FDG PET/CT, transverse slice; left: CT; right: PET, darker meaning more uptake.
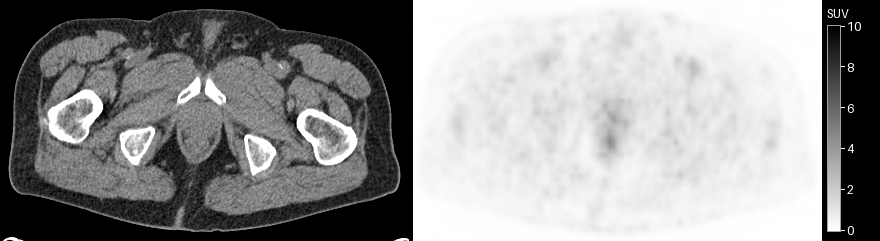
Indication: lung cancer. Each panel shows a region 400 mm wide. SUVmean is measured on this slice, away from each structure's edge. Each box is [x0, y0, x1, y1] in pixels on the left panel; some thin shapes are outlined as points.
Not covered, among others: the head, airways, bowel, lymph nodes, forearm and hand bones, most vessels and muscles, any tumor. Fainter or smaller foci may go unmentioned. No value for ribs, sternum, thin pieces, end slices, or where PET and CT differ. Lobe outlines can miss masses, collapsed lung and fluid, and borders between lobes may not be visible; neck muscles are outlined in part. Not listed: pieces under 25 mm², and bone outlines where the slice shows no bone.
Pelvic level.
[{"structure": "left gluteus maximus", "location": "[208, 161, 363, 211]", "uptake": "SUVmean 0.7"}, {"structure": "right gluteus maximus", "location": "[39, 144, 170, 199]", "uptake": "SUVmean 0.7"}, {"structure": "left iliopsoas", "location": "[291, 78, 317, 105]", "uptake": "SUVmean 0.9"}, {"structure": "right iliopsoas", "location": "[88, 67, 113, 91]", "uptake": "SUVmean 1.2"}, {"structure": "left ischium", "location": "[244, 135, 275, 174]", "uptake": "SUVmean 1.2"}, {"structure": "left pubic body", "location": "[205, 78, 224, 106]", "uptake": "SUVmean 1.3"}, {"structure": "right ischium", "location": "[120, 127, 153, 163]", "uptake": "SUVmean 1.1"}, {"structure": "right pubic body", "location": "[176, 77, 200, 105]"}, {"structure": "left femur", "location": "[297, 108, 356, 165]", "uptake": "SUVmean 0.9"}, {"structure": "right femur", "location": "[46, 90, 102, 142]", "uptake": "SUVmean 0.9"}]